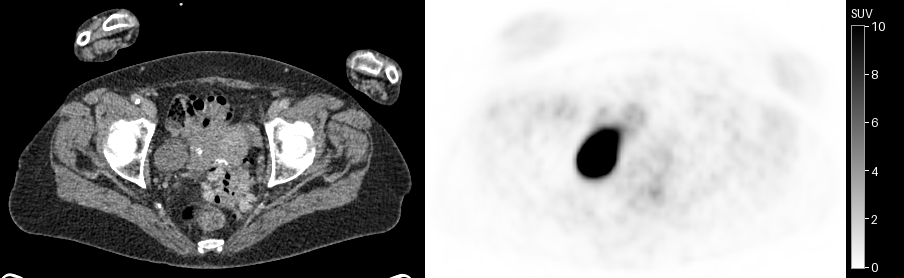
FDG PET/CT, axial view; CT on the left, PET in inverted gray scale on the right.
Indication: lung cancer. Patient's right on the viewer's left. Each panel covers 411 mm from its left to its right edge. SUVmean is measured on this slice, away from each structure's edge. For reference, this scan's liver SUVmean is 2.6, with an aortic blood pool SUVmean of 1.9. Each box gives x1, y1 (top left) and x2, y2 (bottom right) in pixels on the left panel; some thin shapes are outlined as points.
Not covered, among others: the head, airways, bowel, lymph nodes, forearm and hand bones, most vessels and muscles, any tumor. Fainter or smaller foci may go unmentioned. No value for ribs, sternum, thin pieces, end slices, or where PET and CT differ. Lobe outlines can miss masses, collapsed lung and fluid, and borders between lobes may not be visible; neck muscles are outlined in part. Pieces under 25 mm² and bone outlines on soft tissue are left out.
Pelvis.
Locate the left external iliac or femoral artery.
At x1=281 y1=99 x2=289 y2=108.
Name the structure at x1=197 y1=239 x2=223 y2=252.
Sacrum.
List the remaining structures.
Right iliopsoas: x1=99 y1=92 x2=140 y2=118; SUVmean about 1.4
Urinary bladder: x1=156 y1=143 x2=186 y2=169; peak over SUV 10, where the scale ends
Right ilium and acetabulum: x1=107 y1=119 x2=155 y2=187; SUVmean about 0.5
Left femur: x1=289 y1=138 x2=304 y2=154
Right gluteus maximus: outline 62,176 93,183 144,206 183,240 186,250 174,252 112,211 65,198 59,190; SUVmean about 0.5
Left gluteus minimus: outline 333,123 337,123 341,128 340,144 326,164 320,170 314,171 314,166 327,150; SUVmean about 0.9
Right gluteus medius: x1=53 y1=123 x2=87 y2=176; SUVmean about 0.6
Right gluteus minimus: x1=79 y1=128 x2=109 y2=171; SUVmean about 0.6
Right femur: x1=107 y1=131 x2=133 y2=155
Right external iliac or femoral vein: x1=141 y1=99 x2=155 y2=116
Right external iliac or femoral artery: x1=131 y1=94 x2=141 y2=102
Left ilium and acetabulum: x1=265 y1=119 x2=313 y2=187; SUVmean about 0.7
Left gluteus medius: x1=347 y1=136 x2=361 y2=155 and x1=328 y1=165 x2=347 y2=181
Left external iliac or femoral vein: x1=268 y1=102 x2=281 y2=118
Left gluteus maximus: outline 353,176 358,179 358,190 349,201 310,211 285,222 260,241 237,245 236,239 242,229 274,206; SUVmean about 0.5
Left iliopsoas: x1=284 y1=97 x2=330 y2=121; SUVmean about 0.8
Increased uptake in or close to the urinary bladder lies at x1=150 y1=124 x2=201 y2=180; peak over SUV 10, where the scale ends.